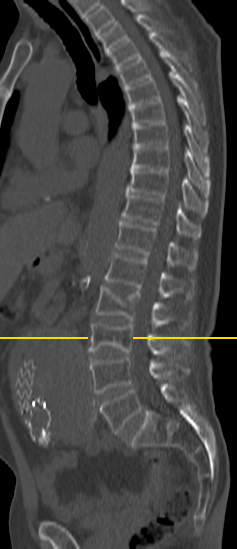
Sagittal CT along the spine; the yellow line, broken over the vertebra, marks the level of the next picture.
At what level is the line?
The line runs through the body of L3.
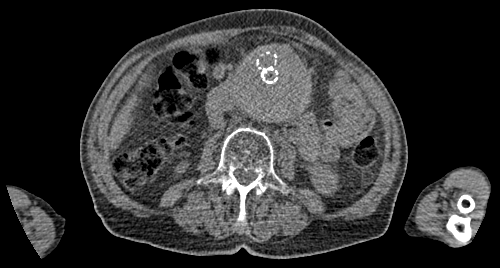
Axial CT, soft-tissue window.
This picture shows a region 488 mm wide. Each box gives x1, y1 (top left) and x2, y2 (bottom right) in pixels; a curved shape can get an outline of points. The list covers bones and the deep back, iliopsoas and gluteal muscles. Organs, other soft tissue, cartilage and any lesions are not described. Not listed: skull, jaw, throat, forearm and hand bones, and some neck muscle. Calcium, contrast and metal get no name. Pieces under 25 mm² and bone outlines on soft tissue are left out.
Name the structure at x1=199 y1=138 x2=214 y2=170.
Right psoas.
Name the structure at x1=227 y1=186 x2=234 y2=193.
Part of L2.
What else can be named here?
Right deep back muscles: x1=175 y1=188 x2=235 y2=234
L3 vertebra: outline 246,128 262,132 268,138 272,149 272,170 288,191 269,185 261,190 255,185 245,195 245,219 238,221 241,202 238,188 231,184 223,188 220,180 198,181 218,168 224,140 232,132
Left psoas: x1=278 y1=140 x2=294 y2=177
Left deep back muscles: x1=250 y1=194 x2=305 y2=239